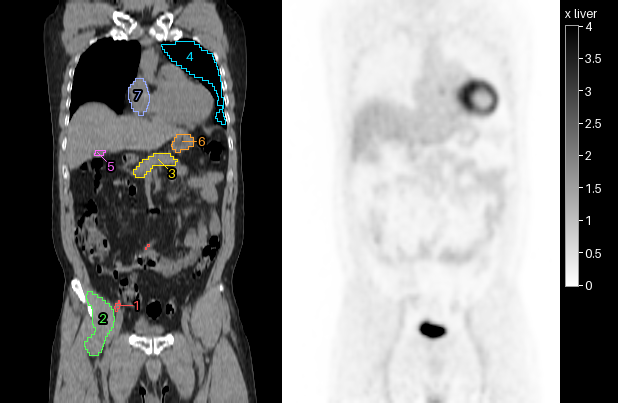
PET/CT with FDG, coronal reformat; left: CT; right: PET, darker meaning more uptake.
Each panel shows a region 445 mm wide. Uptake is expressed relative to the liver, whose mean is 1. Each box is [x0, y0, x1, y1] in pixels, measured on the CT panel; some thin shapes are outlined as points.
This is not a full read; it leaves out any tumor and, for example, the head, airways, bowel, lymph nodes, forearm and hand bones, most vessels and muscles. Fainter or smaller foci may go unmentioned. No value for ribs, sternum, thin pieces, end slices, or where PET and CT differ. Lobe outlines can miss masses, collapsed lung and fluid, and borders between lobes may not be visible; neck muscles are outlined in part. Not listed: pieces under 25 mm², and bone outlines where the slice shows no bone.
The plane lies in the front part of the trunk.
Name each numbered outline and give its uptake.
1: right iliac or femoral artery
2: right iliopsoas muscle, about 0.3 x liver
3: pancreas, about 0.6 x liver
4: upper lobe of the left lung, about 0.2 x liver
5: gallbladder
6: stomach with its contents, about 0.5 x liver
7: right atrium, about 0.8 x liver
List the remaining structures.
Bladder: [135, 322, 163, 336]; peak above the display maximum of 4 x liver
Liver: [67, 103, 185, 168]; mean uptake on this slice 0.9 times the whole liver's mean
Lower lobe of the left lung: [217, 106, 221, 111]
Middle lobe of the right lung: [70, 75, 132, 111]; about 0.3 x liver
Upper lobe of the right lung: [74, 37, 139, 77]; about 0.2 x liver
Left lobe of the thyroid: [145, 0, 148, 2]
Right lobe of the thyroid: [141, 0, 143, 5]
Heart muscle: [173, 84, 213, 121]; about 2.1 x liver
Left ventricle: [183, 87, 208, 118]; about 1.6 x liver
Right ventricle: [147, 69, 190, 124]; about 0.8 x liver
Aorta: [140, 50, 157, 83]; about 0.7 x liver
Left external iliac or femoral artery: [183, 309, 188, 321]
Left external iliac or femoral vein: [181, 319, 192, 346]
Right external iliac or femoral vein: [115, 309, 122, 333]
Pulmonary artery: [161, 66, 174, 71]
Left iliopsoas muscle: [191, 287, 221, 349]; about 0.3 x liver
Left pubis: [154, 334, 173, 355]; about 0.5 x liver
Right pubis: [130, 334, 151, 355]; about 0.5 x liver
Right iliac bone: [72, 278, 84, 302] and [88, 306, 91, 315]
Left clavicle: [157, 12, 172, 30]; about 0.3 x liver
Right clavicle: [114, 12, 135, 33]; about 0.4 x liver
Sternum: [150, 28, 164, 40]
Right ribs: [107, 31, 119, 40] and [89, 41, 94, 43] and [76, 56, 79, 61] and [70, 69, 73, 77] and [67, 84, 71, 90] and [67, 100, 69, 108] and [65, 116, 68, 124] and [62, 137, 65, 149] and [63, 166, 66, 171]
Left ribs: [177, 31, 180, 36] and [193, 37, 200, 43] and [214, 53, 218, 61] and [220, 69, 223, 77] and [222, 81, 226, 90] and [224, 97, 228, 105] and [225, 112, 229, 124] and [228, 137, 232, 149]